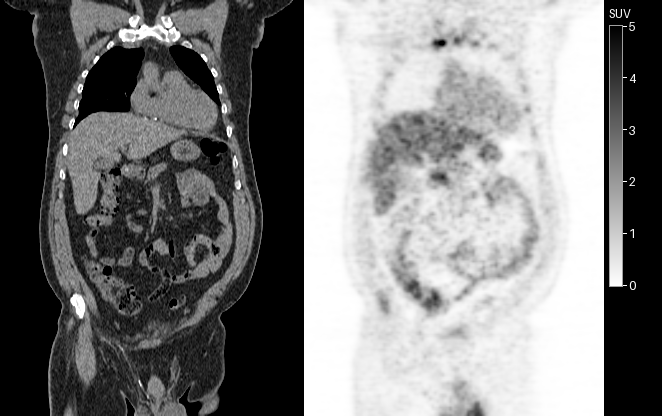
FDG PET/CT, coronal view; CT on the left, PET in inverted gray scale on the right.
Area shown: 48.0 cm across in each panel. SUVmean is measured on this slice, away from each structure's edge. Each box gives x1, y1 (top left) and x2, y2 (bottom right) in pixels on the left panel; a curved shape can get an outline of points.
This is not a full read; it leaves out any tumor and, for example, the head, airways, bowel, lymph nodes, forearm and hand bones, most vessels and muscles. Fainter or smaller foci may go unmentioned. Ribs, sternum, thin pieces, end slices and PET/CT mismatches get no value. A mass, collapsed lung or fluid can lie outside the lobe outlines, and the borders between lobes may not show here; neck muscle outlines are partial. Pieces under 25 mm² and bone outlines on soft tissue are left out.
The plane lies in the front part of the trunk.
[{"structure": "gallbladder", "location": "x1=93 y1=159 x2=113 y2=170", "uptake": "SUVmean about 1.7, below the liver"}, {"structure": "liver", "location": "x1=67 y1=112 x2=185 y2=213", "uptake": "SUVmean about 2.5"}, {"structure": "right lower lobe", "location": "x1=74 y1=120 x2=79 y2=125"}, {"structure": "right middle lobe", "location": "x1=77 y1=81 x2=135 y2=119", "uptake": "SUVmean about 0.4, well below the liver"}, {"structure": "left upper lobe", "location": "outline 171,47 183,47 195,52 201,58 212,75 219,104 198,83 183,72 170,51", "uptake": "SUVmean about 0.4, well below the liver"}, {"structure": "right upper lobe", "location": "x1=84 y1=47 x2=143 y2=85", "uptake": "SUVmean about 0.5, well below the liver"}, {"structure": "pancreas", "location": "x1=147 y1=163 x2=165 y2=179", "uptake": "SUVmean about 1.5, below the liver"}, {"structure": "stomach", "location": "x1=170 y1=139 x2=199 y2=160", "uptake": "SUVmean about 2.2, similar to the liver"}, {"structure": "myocardium", "location": "x1=171 y1=88 x2=217 y2=130", "uptake": "SUVmean about 1.6, below the liver"}, {"structure": "right atrium", "location": "x1=130 y1=79 x2=153 y2=115", "uptake": "SUVmean about 1.6, below the liver"}, {"structure": "left ventricle", "location": "x1=184 y1=94 x2=212 y2=126", "uptake": "SUVmean about 1.5, below the liver"}, {"structure": "right ventricle", "location": "x1=149 y1=73 x2=189 y2=125", "uptake": "SUVmean about 1.6, below the liver"}, {"structure": "aorta", "location": "x1=143 y1=64 x2=158 y2=91", "uptake": "SUVmean about 1.6, below the liver"}, {"structure": "portal and splenic vein", "location": "x1=120 y1=146 x2=126 y2=151"}, {"structure": "pulmonary artery", "location": "x1=166 y1=71 x2=174 y2=74"}, {"structure": "right iliopsoas", "location": "x1=82 y1=320 x2=90 y2=340"}, {"structure": "right ilium", "location": "x1=70 y1=294 x2=83 y2=318", "uptake": "SUVmean about 2.0"}, {"structure": "left clavicle", "location": "x1=161 y1=17 x2=171 y2=27"}, {"structure": "right clavicle", "location": "x1=129 y1=17 x2=138 y2=27"}, {"structure": "sternum", "location": "x1=134 y1=24 x2=166 y2=40"}, {"structure": "right ribs", "location": "x1=107 y1=41 x2=113 y2=48 and x1=94 y1=56 x2=97 y2=63 and x1=82 y1=71 x2=87 y2=78 and x1=78 y1=84 x2=81 y2=93 and x1=74 y1=101 x2=78 y2=108 and x1=70 y1=120 x2=74 y2=128 and x1=63 y1=144 x2=66 y2=155 and x1=60 y1=169 x2=64 y2=179"}, {"structure": "left ribs", "location": "x1=182 y1=41 x2=191 y2=48 and x1=201 y1=54 x2=206 y2=61 and x1=211 y1=69 x2=216 y2=76 and x1=216 y1=86 x2=221 y2=93 and x1=222 y1=105 x2=226 y2=113 and x1=227 y1=127 x2=230 y2=136 and x1=233 y1=156 x2=237 y2=168 and x1=236 y1=180 x2=240 y2=188"}]
Focal uptake in the chest, right of the midline, next to the sternum and the right upper lobe, at x1=130 y1=39 x2=141 y2=46: peak over SUV 5, where the scale ends.